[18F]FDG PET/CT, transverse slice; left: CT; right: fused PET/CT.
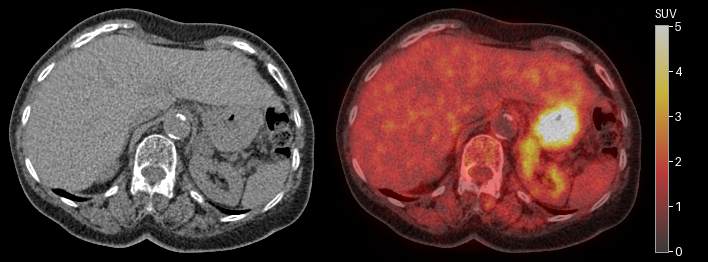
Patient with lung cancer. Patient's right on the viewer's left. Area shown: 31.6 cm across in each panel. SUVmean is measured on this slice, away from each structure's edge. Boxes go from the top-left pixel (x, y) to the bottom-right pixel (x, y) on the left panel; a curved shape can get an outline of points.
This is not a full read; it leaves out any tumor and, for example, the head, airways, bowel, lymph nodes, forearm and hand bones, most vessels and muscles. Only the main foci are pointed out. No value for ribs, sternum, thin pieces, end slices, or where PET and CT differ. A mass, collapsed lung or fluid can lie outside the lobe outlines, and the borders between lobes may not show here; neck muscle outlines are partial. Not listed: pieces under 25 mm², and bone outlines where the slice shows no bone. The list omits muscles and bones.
Abdomen.
Structures:
- Right adrenal gland: (124, 125) to (134, 147)
- Left kidney: (189, 155) to (241, 205); SUVmean about 2.4
- Right kidney: (99, 163) to (118, 181)
- Liver: (27, 35) to (275, 190); SUVmean about 1.7
- Right lower lobe: (56, 189) to (72, 198)
- Spleen: (241, 160) to (288, 207); SUVmean about 1.6
- Stomach: (196, 105) to (263, 153); SUVmean about 4.6
- Aorta: (162, 114) to (189, 137); SUVmean about 1.0
- Inferior vena cava: (132, 108) to (157, 124)